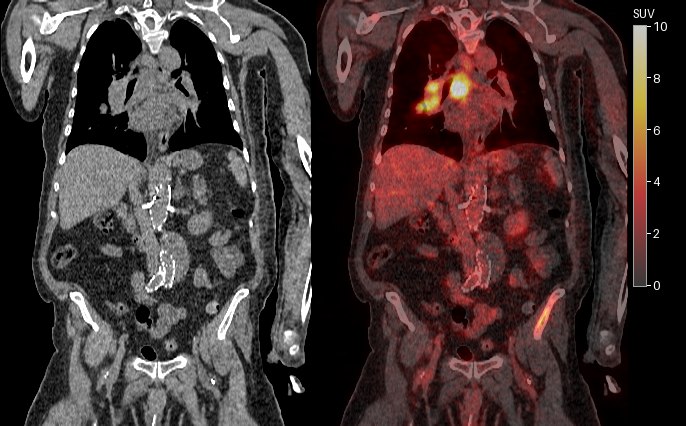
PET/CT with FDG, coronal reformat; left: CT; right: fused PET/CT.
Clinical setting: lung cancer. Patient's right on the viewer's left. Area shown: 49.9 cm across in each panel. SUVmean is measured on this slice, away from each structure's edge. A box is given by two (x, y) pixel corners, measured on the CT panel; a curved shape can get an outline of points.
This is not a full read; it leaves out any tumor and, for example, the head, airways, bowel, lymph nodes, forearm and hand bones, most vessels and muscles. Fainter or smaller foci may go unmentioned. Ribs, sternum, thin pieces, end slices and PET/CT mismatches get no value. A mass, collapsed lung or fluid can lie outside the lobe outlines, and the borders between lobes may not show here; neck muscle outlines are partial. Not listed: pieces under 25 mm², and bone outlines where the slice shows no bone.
The plane lies in the middle of the trunk.
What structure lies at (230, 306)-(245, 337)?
Left gluteus minimus, SUVmean 0.9.
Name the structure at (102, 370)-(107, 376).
Right femoral artery.
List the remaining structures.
Left adrenal gland: (174, 176)-(189, 198); SUVmean 1.6
Left upper lobe: (171, 21)-(192, 33)
Right iliac artery: (144, 276)-(163, 292); SUVmean 2.3
Liver: (58, 145)-(129, 230) and (141, 167)-(145, 175); SUVmean 2.6
Right middle lobe: (74, 113)-(79, 119) and (105, 109)-(111, 113)
Left common iliac artery: (162, 276)-(172, 286)
Left humerus: (297, 135)-(310, 174); SUVmean 0.9
Left scapula: outline (213, 0) (223, 0) (217, 12) (229, 24) (231, 33) (234, 36) (238, 36) (237, 42) (231, 42) (228, 26) (222, 22) (215, 12) (206, 8) (190, 7) (192, 4) (193, 6) (210, 8); SUVmean 1.1
Left femoral vein: (199, 368)-(201, 374)
Left external iliac or femoral vein: (191, 340)-(196, 354)
Left pubic bone: (158, 355)-(187, 378); SUVmean 1.4
Right deep back muscles: (124, 0)-(142, 8); SUVmean 1.2
Pancreas: (192, 178)-(211, 202) and (124, 214)-(133, 226); SUVmean 1.0
Left lower lobe: (169, 26)-(241, 149) and (172, 71)-(179, 76); SUVmean 0.7
Right external iliac or femoral artery: (120, 334)-(128, 342)
Portal and splenic vein: (193, 173)-(199, 179)
Left iliopsoas: (199, 298)-(231, 374); SUVmean 0.6
Right external iliac or femoral vein: (108, 342)-(125, 378); SUVmean 1.9
Spleen: (227, 150)-(246, 185)
Stomach: (171, 148)-(201, 168); SUVmean 2.6; within 1 cm of its outline or inside it: peak SUV 4.5 in this picture
Right scapula: outline (79, 9) (87, 9) (86, 14) (84, 12) (66, 14) (61, 22) (57, 24) (54, 31) (44, 35) (41, 33) (39, 26) (45, 11) (49, 15) (54, 15) (57, 11) (78, 11) and (34, 0)-(46, 1); SUVmean 1.4
Right gluteus minimus: (74, 308)-(79, 324)
Right ribs: (115, 6)-(125, 14) and (135, 23)-(138, 29) and (87, 24)-(97, 37) and (80, 47)-(84, 53) and (74, 64)-(78, 70) and (72, 88)-(76, 97) and (68, 109)-(73, 115) and (65, 126)-(70, 134) and (60, 152)-(64, 162) and (54, 182)-(57, 189)
Right humerus: (21, 38)-(34, 82) and (32, 15)-(40, 25); SUVmean 0.9
Left ilium: outline (242, 287) (246, 287) (248, 292) (246, 296) (237, 302) (223, 339) (218, 339) (218, 327) (230, 309) (232, 298); SUVmean 1.8 away from the foci
Right iliopsoas: (83, 310)-(117, 367); SUVmean 0.8
Left ribs: outline (174, 11) (191, 13) (201, 23) (193, 20) (185, 14) (168, 20) (168, 13) (173, 13) and (164, 30)-(167, 37) and (208, 32)-(215, 42) and (218, 53)-(223, 63) and (223, 75)-(228, 87) and (228, 99)-(234, 110) and (233, 122)-(238, 132) and (244, 148)-(248, 160) and (251, 182)-(254, 190) and (249, 220)-(251, 226)
Aorta: (150, 160)-(170, 228) and (159, 233)-(187, 275) and (158, 47)-(181, 70) and (167, 107)-(175, 121); SUVmean 1.9
Right pubic bone: (132, 357)-(156, 378); SUVmean 1.3
Right ilium: outline (70, 291) (79, 291) (81, 293) (83, 303) (96, 327) (95, 331) (92, 325) (84, 320) (79, 306) (69, 296); SUVmean 1.2
Right lower lobe: (65, 88)-(145, 159); SUVmean 0.8
Left kidney: (186, 210)-(212, 234); SUVmean 2.5
Right upper lobe: (76, 19)-(140, 108); SUVmean 1.0
Vertebrae (parts of four levels): (143, 0)-(151, 7) and (126, 6)-(158, 20) and outline (166, 11) (168, 11) (166, 18) (159, 26) (162, 33) (143, 38) (141, 24) (138, 21) (143, 21) (148, 30) (154, 30) (155, 19) (160, 19) and (145, 36)-(163, 52); SUVmean 2.2 away from the foci
Left external iliac or femoral artery: (193, 334)-(198, 341)
Inferior vena cava: outline (130, 158) (137, 160) (140, 165) (140, 179) (137, 189) (140, 193) (140, 205) (148, 214) (154, 237) (156, 238) (157, 264) (154, 267) (148, 267) (146, 264) (143, 236) (141, 235) (140, 225) (136, 220) (134, 205) (130, 198) (129, 184) (127, 183) (129, 181); SUVmean 2.2 away from the focus
Left atrium: (134, 105)-(158, 125); SUVmean 2.0
Left deep back muscles: (153, 0)-(170, 12); SUVmean 1.1
Increased uptake in the chest, right of the midline, next to the right lower lobe covers (99, 58)-(161, 113) (peak above SUV 10, the top of the scale). Focal uptake in the left ilium, at (221, 308)-(232, 329): peak SUV 6.4 in this picture. Focal uptake in the inferior vena cava, at (132, 160)-(136, 164): peak SUV 4.8 in this picture. There is a focus of increased uptake in the left ilium (peak SUV 4.3 in this picture), at (234, 300)-(237, 303). A focus of increased uptake lies in the spine, at (157, 41)-(159, 44); peak SUV 4.2 in this picture. Focal uptake in the spine, at (153, 45)-(156, 50): peak SUV 4.1 in this picture.